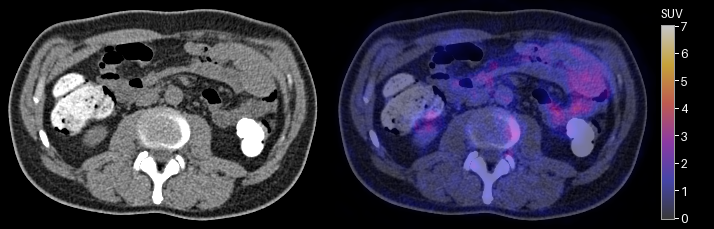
FDG PET/CT, axial view; left: CT; right: fused PET/CT.
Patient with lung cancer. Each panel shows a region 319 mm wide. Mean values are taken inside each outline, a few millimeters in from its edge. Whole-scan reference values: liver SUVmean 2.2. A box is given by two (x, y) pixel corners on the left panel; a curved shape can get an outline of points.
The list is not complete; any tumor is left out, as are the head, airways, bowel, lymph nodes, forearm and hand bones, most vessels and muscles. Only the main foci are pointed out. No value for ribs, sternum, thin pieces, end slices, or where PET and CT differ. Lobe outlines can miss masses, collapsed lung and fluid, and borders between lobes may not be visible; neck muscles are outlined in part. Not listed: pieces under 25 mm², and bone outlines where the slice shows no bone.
Abdominal level.
[{"structure": "right kidney", "location": "(85, 126)-(106, 144)"}, {"structure": "aorta", "location": "(164, 86)-(183, 104)", "uptake": "SUVmean 1.6, below the liver"}, {"structure": "inferior vena cava", "location": "(136, 91)-(158, 105)"}, {"structure": "left deep back muscles", "location": "(165, 166)-(229, 207)", "uptake": "SUVmean 0.7"}, {"structure": "right deep back muscles", "location": "(89, 163)-(151, 202)", "uptake": "SUVmean 0.7"}, {"structure": "left psoas", "location": "(192, 117)-(209, 155)", "uptake": "SUVmean 0.6"}, {"structure": "right psoas", "location": "(110, 116)-(135, 152)", "uptake": "SUVmean 0.7"}, {"structure": "vertebrae (parts of two levels)", "location": "(178, 122)-(188, 145) and (133, 151)-(146, 169) and (176, 156)-(183, 167) and outline (149, 157) (154, 162) (156, 176) (165, 172) (170, 160) (178, 165) (177, 172) (161, 182) (160, 202) (153, 199) (155, 180) (141, 169) (142, 160)"}, {"structure": "right rib", "location": "(39, 131)-(47, 145)"}]